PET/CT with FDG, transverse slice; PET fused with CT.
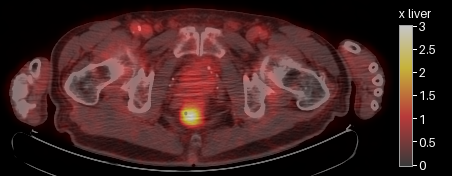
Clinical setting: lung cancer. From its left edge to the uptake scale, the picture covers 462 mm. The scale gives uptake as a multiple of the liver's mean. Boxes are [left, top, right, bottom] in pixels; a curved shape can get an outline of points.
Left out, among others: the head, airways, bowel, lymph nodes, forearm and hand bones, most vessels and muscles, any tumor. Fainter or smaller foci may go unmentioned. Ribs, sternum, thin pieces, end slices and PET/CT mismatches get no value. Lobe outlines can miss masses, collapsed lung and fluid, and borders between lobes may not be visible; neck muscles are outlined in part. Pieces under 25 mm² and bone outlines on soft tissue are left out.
The slice passes through the pelvis.
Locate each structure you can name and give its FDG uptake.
| Structure | Location | Uptake |
|---|---|---|
| urinary bladder | [181, 85, 203, 94] | - |
| left femoral artery | [259, 30, 266, 37] | - |
| right femoral artery | [130, 23, 140, 33] | - |
| left femoral vein | [246, 28, 258, 40] | - |
| right femoral vein | [141, 25, 151, 37] | - |
| left gluteus maximus | [206, 111, 305, 153] | mean uptake 0.3 times the liver's |
| right gluteus maximus | [72, 107, 178, 152] | mean uptake 0.3 times the liver's |
| left iliopsoas | [270, 34, 291, 51] | mean uptake 0.4 times the liver's |
| right iliopsoas | [98, 30, 131, 49] | mean uptake 0.4 times the liver's |
| left ischium | [243, 74, 273, 117] | mean uptake 0.3 times the liver's |
| left pubic bone | [200, 28, 224, 57] | mean uptake 0.5 times the liver's |
| right ischium | [122, 71, 153, 112] | mean uptake 0.4 times the liver's |
| right pubic bone | [173, 27, 198, 56] | mean uptake 0.6 times the liver's |
| left femur | [258, 54, 329, 109] | mean uptake 0.2 times the liver's |
| right femur | [65, 48, 137, 104] | mean uptake 0.3 times the liver's |
Further areas of uptake in the abdomen or pelvis: [183, 109, 197, 123]; peak above 3 times the liver's mean, the top of the scale.